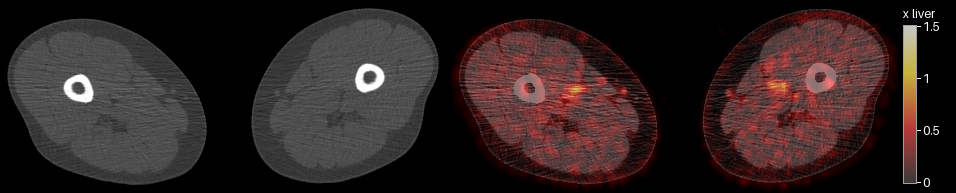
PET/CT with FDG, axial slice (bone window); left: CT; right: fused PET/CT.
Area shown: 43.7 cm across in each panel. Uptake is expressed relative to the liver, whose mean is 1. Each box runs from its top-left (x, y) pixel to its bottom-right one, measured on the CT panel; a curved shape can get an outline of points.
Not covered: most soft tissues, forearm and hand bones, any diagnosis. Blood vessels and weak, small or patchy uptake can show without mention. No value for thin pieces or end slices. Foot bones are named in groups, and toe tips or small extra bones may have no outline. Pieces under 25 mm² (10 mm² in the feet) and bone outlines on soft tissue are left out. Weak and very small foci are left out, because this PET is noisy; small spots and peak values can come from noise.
Thighs.
[{"structure": "left femur", "location": "(354, 62) to (385, 93)", "uptake": "mean uptake 0.2 times the liver's"}, {"structure": "right femur", "location": "(63, 73) to (94, 103)", "uptake": "mean uptake 0.2 times the liver's"}]